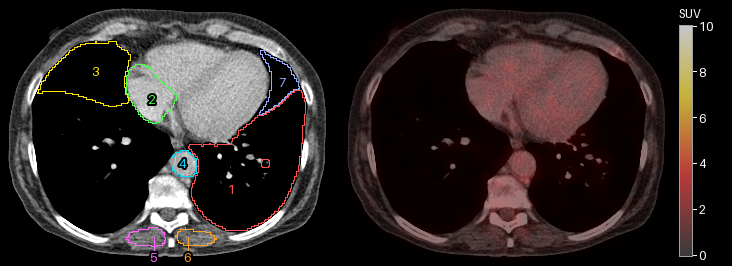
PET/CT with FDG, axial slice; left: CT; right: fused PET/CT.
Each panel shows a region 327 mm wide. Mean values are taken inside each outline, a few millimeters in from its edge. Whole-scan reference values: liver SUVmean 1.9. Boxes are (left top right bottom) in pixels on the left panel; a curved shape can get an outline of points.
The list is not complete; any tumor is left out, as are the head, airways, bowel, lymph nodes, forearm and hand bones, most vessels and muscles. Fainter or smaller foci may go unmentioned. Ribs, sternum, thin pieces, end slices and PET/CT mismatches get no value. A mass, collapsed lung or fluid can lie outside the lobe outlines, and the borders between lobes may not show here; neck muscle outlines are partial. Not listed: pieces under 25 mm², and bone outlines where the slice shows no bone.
Chest.
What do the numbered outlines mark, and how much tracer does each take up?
1: left lower lobe, SUVmean 0.4, well below the liver
2: right atrium, SUVmean 1.2, below the liver
3: right middle lobe, SUVmean 0.2, well below the liver
4: aorta, SUVmean 1.5, below the liver
5: right deep back muscles, SUVmean 0.7
6: left deep back muscles, SUVmean 0.8
7: left upper lobe, SUVmean 0.3, well below the liver
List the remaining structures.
Right lower lobe: (32 92 171 233); SUVmean 0.3, well below the liver
Myocardium: outline 235,50 253,52 267,64 270,72 267,100 247,125 228,136 198,134 192,124 219,126 241,117 254,105 262,91 263,75 259,64 250,57 238,57 207,88 191,98 187,116 183,113 182,94 186,87 212,64; SUVmean 1.2, below the liver
Left ventricle: (188 58 262 126); SUVmean 1.4, below the liver
Right ventricle: (149 41 234 94); SUVmean 1.2, below the liver
Vertebrae (parts of two levels): (149 192 188 208) and (150 217 188 231) and (169 238 174 247)
Right ribs: (28 75 40 105) and (29 144 36 176) and (141 202 150 220) and outline 57,217 64,218 81,231 95,237 108,239 102,242 94,242 78,236 61,225
Left ribs: (279 47 284 56) and (302 83 311 105) and (300 141 307 170) and (186 202 190 210) and outline 279,212 282,212 281,216 267,230 247,239 237,240 229,237 251,231